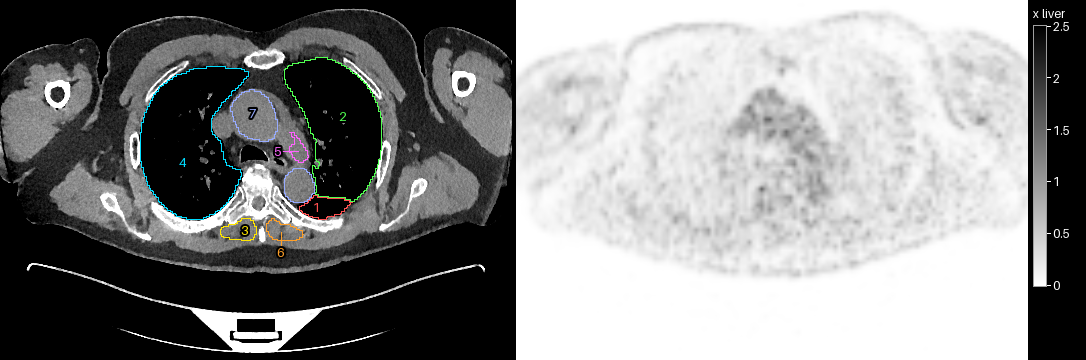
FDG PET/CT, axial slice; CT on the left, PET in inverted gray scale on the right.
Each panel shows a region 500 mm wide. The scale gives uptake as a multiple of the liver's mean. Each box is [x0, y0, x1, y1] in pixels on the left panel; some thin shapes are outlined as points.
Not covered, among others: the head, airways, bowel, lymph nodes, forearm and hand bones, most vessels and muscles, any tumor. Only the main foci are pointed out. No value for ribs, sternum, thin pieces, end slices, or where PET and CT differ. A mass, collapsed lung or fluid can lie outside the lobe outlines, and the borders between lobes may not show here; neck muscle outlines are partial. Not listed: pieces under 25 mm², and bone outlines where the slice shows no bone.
Thoracic level.
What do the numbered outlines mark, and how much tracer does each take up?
1: left lower lobe, mean uptake 0.3 times the liver's
2: left upper lobe, mean uptake 0.3 times the liver's
3: right deep back muscles, mean uptake 0.3 times the liver's
4: right upper lobe, mean uptake 0.3 times the liver's
5: pulmonary artery
6: left deep back muscles, mean uptake 0.4 times the liver's
7: aorta, mean uptake 0.8 times the liver's
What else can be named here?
Left humerus: [451, 69, 476, 96]; mean uptake 0.2 times the liver's
Right humerus: [44, 79, 69, 107]; mean uptake 0.3 times the liver's
Left scapula: outline 419,178 424,178 427,182 423,193 413,198 406,213 400,219 387,228 381,228 382,225 390,223 404,213 410,202 411,186
Right scapula: outline 104,192 114,195 129,227 148,235 148,239 136,236 127,228 119,214 104,207 101,202 101,195; mean uptake 0.4 times the liver's
Sternum: [245, 49, 282, 69]
Vertebrae (parts of two levels): [229, 165, 289, 224] and [259, 229, 264, 242]; mean uptake 0.6 times the liver's
Right ribs: outline 184,61 188,61 187,65 169,77 146,100 147,93 164,73 179,66 and [131, 132, 139, 168] and outline 239,188 243,198 222,223 191,233 164,222 152,209 152,203 156,203 181,220 200,221 217,214
Left ribs: [343, 58, 380, 97] and [377, 140, 390, 186] and outline 277,189 292,207 306,217 321,221 342,218 342,223 325,231 295,224 274,199